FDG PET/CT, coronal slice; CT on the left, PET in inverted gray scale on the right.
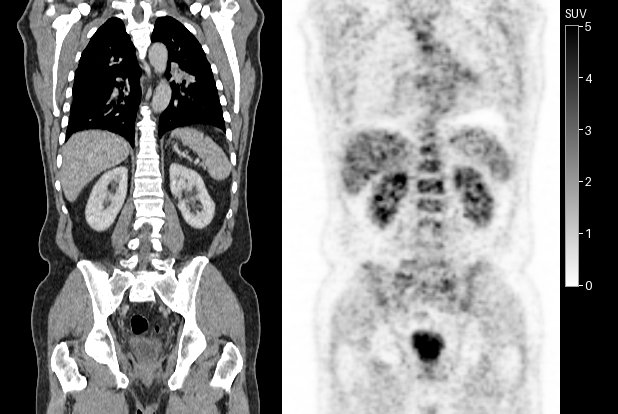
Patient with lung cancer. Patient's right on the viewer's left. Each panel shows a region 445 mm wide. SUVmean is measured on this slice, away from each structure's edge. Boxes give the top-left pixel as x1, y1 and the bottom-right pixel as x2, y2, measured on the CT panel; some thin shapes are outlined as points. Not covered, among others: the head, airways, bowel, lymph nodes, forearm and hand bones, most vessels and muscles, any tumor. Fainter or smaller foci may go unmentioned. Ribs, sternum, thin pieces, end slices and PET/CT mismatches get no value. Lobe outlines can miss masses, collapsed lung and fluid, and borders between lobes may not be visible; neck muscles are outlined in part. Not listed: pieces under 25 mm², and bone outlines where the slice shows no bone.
The plane lies in the back part of the trunk.
| Structure | Location | Uptake |
|---|---|---|
| urinary bladder | x1=140 y1=343 x2=159 y2=349 | - |
| left kidney | x1=169 y1=163 x2=214 y2=228 | SUVmean 3.0 |
| right kidney | x1=85 y1=167 x2=126 y2=229 | SUVmean 3.2 |
| liver | x1=60 y1=131 x2=129 y2=201 | SUVmean 2.5 |
| left lower lobe | x1=158 y1=77 x2=224 y2=136 and x1=166 y1=60 x2=169 y2=78 | SUVmean 0.7 |
| right lower lobe | x1=66 y1=62 x2=140 y2=145 | SUVmean 0.7 |
| right middle lobe | x1=72 y1=90 x2=85 y2=104 | - |
| left upper lobe | x1=151 y1=17 x2=212 y2=78 | SUVmean 0.7 |
| right upper lobe | x1=72 y1=17 x2=135 y2=93 | SUVmean 0.6 |
| spleen | x1=170 y1=127 x2=231 y2=179 | SUVmean 2.1 |
| aorta | x1=151 y1=81 x2=171 y2=113 and x1=148 y1=43 x2=167 y2=74 | SUVmean 1.9 |
| portal and splenic vein | x1=194 y1=159 x2=198 y2=164 | - |
| left gluteus medius | x1=200 y1=266 x2=241 y2=340 | SUVmean 0.9 |
| right gluteus medius | x1=50 y1=268 x2=86 y2=344 | SUVmean 1.0 |
| left gluteus minimus | x1=202 y1=324 x2=215 y2=340 | - |
| right gluteus minimus | outline 87,307 89,307 89,310 91,311 91,325 89,326 89,331 82,340 80,342 76,342 88,323 86,316 | - |
| left psoas | x1=164 y1=197 x2=182 y2=250 | SUVmean 1.0 |
| right psoas | x1=112 y1=191 x2=132 y2=246 | SUVmean 0.9 |
| left ilium, acetabulum and ischium | x1=168 y1=257 x2=207 y2=389 | SUVmean 1.1 |
| right ilium, acetabulum and ischium | outline 78,260 88,260 95,270 104,272 107,275 105,286 111,312 107,315 105,321 113,345 117,370 127,378 125,387 119,387 115,373 106,362 97,361 86,349 85,343 95,323 95,317 93,316 90,292 83,275 76,265 | SUVmean 1.1 |
| sacrum | x1=107 y1=270 x2=178 y2=310 | SUVmean 2.2 |
| left clavicle | x1=190 y1=2 x2=200 y2=14 | SUVmean 0.7 |
| right clavicle | x1=78 y1=4 x2=89 y2=14 | SUVmean 1.1 |
| left femur | x1=211 y1=343 x2=242 y2=391 | SUVmean 0.5 |
| right femur | x1=51 y1=343 x2=85 y2=392 | SUVmean 0.5 |
| left humerus | x1=219 y1=0 x2=238 y2=18 | SUVmean 0.9 |
| right humerus | x1=46 y1=4 x2=54 y2=16 | - |
| left scapula | outline 203,6 208,6 210,13 217,11 221,17 232,19 233,22 230,33 239,73 237,111 233,110 235,82 227,52 213,19 210,16 203,18 201,14 | SUVmean 1.4 |
| right scapula | outline 73,7 77,7 80,16 70,26 59,47 54,90 54,100 58,115 54,115 53,64 56,48 56,30 53,27 53,21 61,13 70,13 and x1=46 y1=0 x2=54 y2=5 | SUVmean 1.4 |
| vertebrae (parts of 14 levels) | x1=126 y1=0 x2=132 y2=1 and x1=112 y1=2 x2=133 y2=12 and x1=142 y1=2 x2=150 y2=10 and x1=125 y1=11 x2=150 y2=29 and x1=131 y1=30 x2=149 y2=44 and x1=135 y1=43 x2=148 y2=55 and x1=137 y1=112 x2=153 y2=125 and x1=139 y1=127 x2=154 y2=139 and x1=137 y1=142 x2=157 y2=156 and x1=135 y1=159 x2=159 y2=175 and x1=133 y1=178 x2=162 y2=196 and x1=134 y1=199 x2=163 y2=214 and x1=134 y1=217 x2=162 y2=235 and x1=128 y1=238 x2=138 y2=248 and x1=151 y1=240 x2=160 y2=250 and x1=119 y1=257 x2=136 y2=267 and x1=152 y1=259 x2=173 y2=271 and x1=144 y1=270 x2=149 y2=273 | SUVmean 2.7 away from the foci |
| right ribs | x1=118 y1=13 x2=124 y2=18 and x1=87 y1=28 x2=94 y2=36 and x1=76 y1=52 x2=79 y2=61 and x1=68 y1=71 x2=73 y2=81 and x1=66 y1=88 x2=71 y2=96 and x1=64 y1=103 x2=68 y2=111 and x1=62 y1=116 x2=66 y2=126 and x1=60 y1=133 x2=63 y2=143 and x1=57 y1=155 x2=59 y2=166 and x1=55 y1=180 x2=59 y2=190 and x1=62 y1=206 x2=66 y2=213 | - |
| left ribs | x1=156 y1=11 x2=164 y2=16 and x1=185 y1=24 x2=195 y2=33 and x1=150 y1=24 x2=152 y2=31 and x1=203 y1=45 x2=207 y2=53 and x1=211 y1=66 x2=216 y2=74 and x1=216 y1=81 x2=221 y2=89 and x1=219 y1=96 x2=225 y2=104 and x1=223 y1=112 x2=229 y2=121 and x1=226 y1=129 x2=230 y2=139 and x1=231 y1=154 x2=234 y2=164 and x1=233 y1=182 x2=235 y2=192 and x1=226 y1=210 x2=231 y2=216 | - |
Increased uptake in or close to the urinary bladder lies at x1=131 y1=333 x2=159 y2=361; peak above SUV 5, the top of the scale. On PET there is increased uptake at x1=174 y1=174 x2=178 y2=184, x1=185 y1=193 x2=195 y2=201 and x1=194 y1=184 x2=199 y2=190, in or next to the left kidney (brightest of these: peak above SUV 5, the top of the scale). On PET there is increased uptake at x1=93 y1=195 x2=100 y2=199, x1=95 y1=208 x2=108 y2=220 and x1=105 y1=174 x2=124 y2=188, in or next to the right kidney (brightest of these: peak above SUV 5, the top of the scale).
Focal uptake in the spine, at x1=152 y1=182 x2=159 y2=190: peak above SUV 5, the top of the scale. There is a focus of increased uptake in the spine (peak SUV 4.9 in this picture), at x1=142 y1=148 x2=147 y2=151. There is a focus of increased uptake in the spine (peak SUV 4.6 in this picture), at x1=136 y1=182 x2=140 y2=186. A focus of increased uptake lies in the spine, at x1=144 y1=187 x2=147 y2=190; peak SUV 4.4 in this picture. A focus of increased uptake lies in the spine, at x1=149 y1=163 x2=154 y2=169; peak SUV 4.2 in this picture. A focus of increased uptake lies in the chest, left of the midline, next to the left upper lobe, at x1=183 y1=73 x2=185 y2=76; peak SUV 3.4 in this picture.